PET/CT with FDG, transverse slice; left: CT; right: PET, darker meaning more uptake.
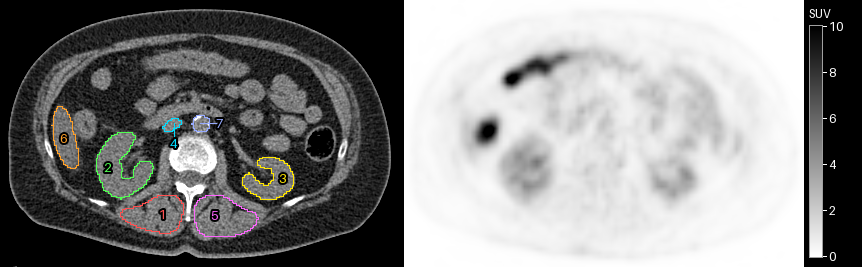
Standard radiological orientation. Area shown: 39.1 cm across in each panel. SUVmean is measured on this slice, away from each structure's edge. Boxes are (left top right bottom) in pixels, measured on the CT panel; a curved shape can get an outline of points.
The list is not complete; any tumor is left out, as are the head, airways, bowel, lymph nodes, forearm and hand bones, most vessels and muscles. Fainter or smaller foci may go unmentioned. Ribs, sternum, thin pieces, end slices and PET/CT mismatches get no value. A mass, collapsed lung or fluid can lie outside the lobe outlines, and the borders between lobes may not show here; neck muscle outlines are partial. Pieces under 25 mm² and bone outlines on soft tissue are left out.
The slice passes through the abdomen.
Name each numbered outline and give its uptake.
1: right deep back muscles, SUVmean 0.8
2: right kidney, SUVmean 3.2
3: left kidney, SUVmean 3.1
4: inferior vena cava
5: left deep back muscles, SUVmean 0.9
6: liver
7: aorta, SUVmean 2.1
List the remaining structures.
Left psoas: (216 157 224 182)
Right psoas: (159 152 169 179)
Vertebra: (170 143 215 173) and outline 180,183 188,188 193,188 197,185 203,188 199,193 194,194 190,200 189,221 185,219 187,216 187,197 177,190 177,185
Right ribs: (45 140 52 156) and (90 198 106 205)
Left ribs: (339 140 347 157) and (285 195 304 204)
Increased uptake in or close to the left kidney lies at (279 172 285 178); peak SUV 4.4 in this picture. On PET there is increased uptake at (112 152 138 168) and (119 181 131 189), in or next to the right kidney (brightest of these: peak SUV 5.3 in this picture).
There is increased uptake outside the named organs at (98 53 165 88) (peak above SUV 10, the top of the scale). Uptake is also increased at (70 118 94 145) (peak above SUV 10, the top of the scale).